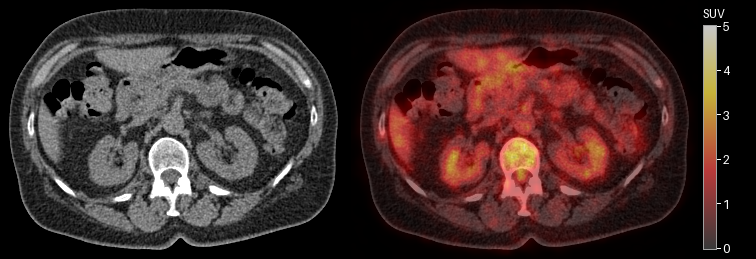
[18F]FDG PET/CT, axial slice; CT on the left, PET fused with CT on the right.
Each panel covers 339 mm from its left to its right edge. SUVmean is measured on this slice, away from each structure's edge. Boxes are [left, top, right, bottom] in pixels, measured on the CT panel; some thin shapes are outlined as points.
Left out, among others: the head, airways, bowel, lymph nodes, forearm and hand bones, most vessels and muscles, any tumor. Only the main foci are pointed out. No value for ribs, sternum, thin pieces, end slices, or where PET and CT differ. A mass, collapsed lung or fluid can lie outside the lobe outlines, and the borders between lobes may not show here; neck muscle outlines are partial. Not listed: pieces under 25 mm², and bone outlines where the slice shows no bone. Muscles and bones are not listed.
The slice passes through the abdomen.
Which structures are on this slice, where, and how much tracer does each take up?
Left adrenal at [201, 112, 209, 117]. The left kidney is at [197, 125, 257, 178], mean SUV 2.0. The right kidney is at [89, 135, 137, 184], mean SUV 2.1. The liver is at [97, 45, 172, 72] and [38, 105, 59, 161], mean SUV 1.9. Pancreas, [132, 75, 200, 112], mean SUV 1.5. The stomach with its contents is at [127, 45, 234, 89], mean SUV 1.3. The aorta is at [161, 112, 183, 132], mean SUV 1.7. The IVC is at [130, 115, 148, 124].